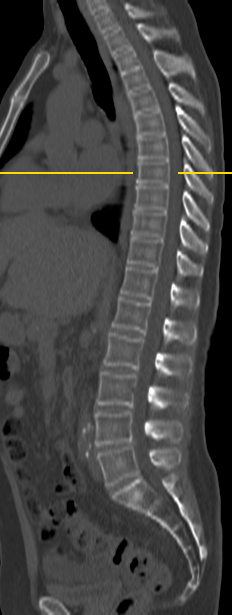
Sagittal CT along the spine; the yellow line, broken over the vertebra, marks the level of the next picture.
Level: T8.
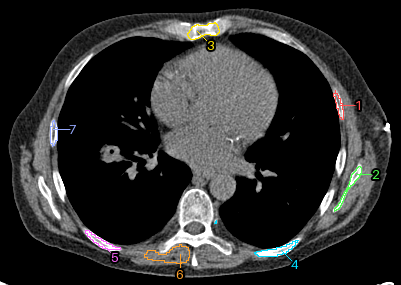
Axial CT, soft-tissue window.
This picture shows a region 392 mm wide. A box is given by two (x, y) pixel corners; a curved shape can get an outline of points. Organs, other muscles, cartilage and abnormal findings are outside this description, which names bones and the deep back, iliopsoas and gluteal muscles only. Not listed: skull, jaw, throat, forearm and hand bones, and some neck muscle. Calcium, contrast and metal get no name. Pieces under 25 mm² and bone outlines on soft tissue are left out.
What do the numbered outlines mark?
1: left 5th rib
2: left scapula
3: sternum
4: left 8th rib
5: right 8th rib
6: right deep back muscles
7: right 6th rib
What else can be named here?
Part of T7: (192, 254)-(197, 265)
T8 vertebra: outline (192, 189) (208, 195) (212, 207) (209, 228) (213, 235) (229, 244) (231, 253) (222, 253) (208, 242) (198, 245) (176, 242) (166, 251) (159, 251) (159, 244) (181, 229) (181, 200)
Left 6th rib: (336, 150)-(345, 176)
Left 7th rib: (319, 190)-(332, 214)
Right 5th rib: (65, 57)-(89, 86)
Right 7th rib: (53, 172)-(64, 202)
Right scapula: (38, 177)-(59, 217)
Left deep back muscles: (199, 246)-(237, 265)